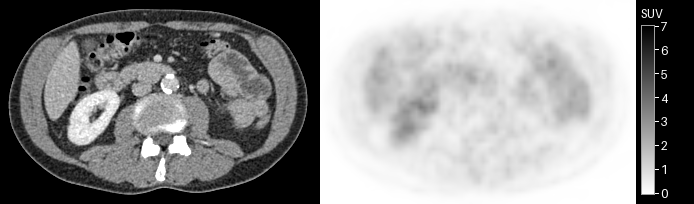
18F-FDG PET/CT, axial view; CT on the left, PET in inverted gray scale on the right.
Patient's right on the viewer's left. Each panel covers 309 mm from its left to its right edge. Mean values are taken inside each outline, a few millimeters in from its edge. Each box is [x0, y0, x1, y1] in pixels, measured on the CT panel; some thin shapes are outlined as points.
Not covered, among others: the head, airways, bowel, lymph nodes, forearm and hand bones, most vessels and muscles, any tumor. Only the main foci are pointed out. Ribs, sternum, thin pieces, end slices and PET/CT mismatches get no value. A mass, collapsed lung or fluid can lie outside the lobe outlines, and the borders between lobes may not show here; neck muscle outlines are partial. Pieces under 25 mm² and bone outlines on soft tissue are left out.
Abdominal level.
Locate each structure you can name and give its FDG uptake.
Outlined structures:
Gallbladder: [84, 40, 91, 47]
Right kidney: [67, 91, 119, 144]; SUVmean 2.4
Liver: [44, 42, 79, 119]; SUVmean 1.8
Pancreas: [124, 63, 145, 76]
Aorta: [161, 74, 179, 91]; SUVmean 1.5
Inferior vena cava: [132, 83, 151, 94]
Left deep back muscles: [169, 146, 230, 182]; SUVmean 0.8
Right deep back muscles: [92, 151, 154, 185]; SUVmean 0.7
Left psoas: [187, 97, 208, 134]; SUVmean 0.8
Right psoas: [114, 108, 131, 142]; SUVmean 0.7
Vertebrae (parts of two levels): [162, 121, 184, 132] and [175, 136, 190, 155] and [141, 137, 151, 156] and [170, 144, 181, 153] and [145, 145, 158, 155] and [156, 160, 164, 179]